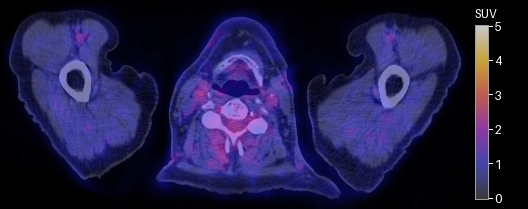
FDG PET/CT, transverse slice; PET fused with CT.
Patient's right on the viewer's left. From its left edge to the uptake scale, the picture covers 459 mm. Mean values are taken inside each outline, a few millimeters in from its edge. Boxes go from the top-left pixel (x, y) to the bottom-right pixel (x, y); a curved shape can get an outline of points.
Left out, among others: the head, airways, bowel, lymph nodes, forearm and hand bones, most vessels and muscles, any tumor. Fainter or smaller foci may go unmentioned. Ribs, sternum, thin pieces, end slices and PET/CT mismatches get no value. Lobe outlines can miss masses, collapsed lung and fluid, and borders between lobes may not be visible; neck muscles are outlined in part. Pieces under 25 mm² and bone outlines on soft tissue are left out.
The slice passes through the middle of the neck.
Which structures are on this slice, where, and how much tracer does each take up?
[{"structure": "left humerus", "location": "(379, 65) to (408, 108)", "uptake": "SUVmean 0.5"}, {"structure": "right humerus", "location": "(59, 60) to (90, 102)", "uptake": "SUVmean 0.5"}, {"structure": "cervical vertebrae (parts of two levels)", "location": "(221, 100) to (248, 119) and (202, 101) to (214, 108) and (202, 112) to (220, 122) and (249, 118) to (266, 128) and (204, 121) to (223, 128) and (224, 127) to (241, 140) and (249, 129) to (265, 132) and (226, 140) to (229, 151) and (238, 143) to (241, 154)", "uptake": "SUVmean 1.5"}]